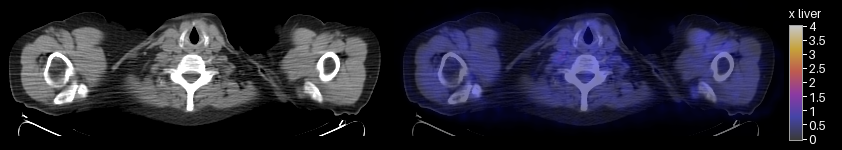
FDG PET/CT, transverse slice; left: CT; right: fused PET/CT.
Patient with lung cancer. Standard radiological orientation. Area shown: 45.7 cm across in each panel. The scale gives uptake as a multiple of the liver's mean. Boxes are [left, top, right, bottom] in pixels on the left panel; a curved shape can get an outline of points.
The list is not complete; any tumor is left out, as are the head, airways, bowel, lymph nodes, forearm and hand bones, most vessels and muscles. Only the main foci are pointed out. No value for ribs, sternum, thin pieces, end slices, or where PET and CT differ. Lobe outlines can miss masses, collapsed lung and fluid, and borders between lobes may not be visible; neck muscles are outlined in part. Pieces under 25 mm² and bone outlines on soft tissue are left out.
The slice passes through the lower neck.
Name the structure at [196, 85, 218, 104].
Left deep back muscles (part), mean uptake 0.5 times the liver's.
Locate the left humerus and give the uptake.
At [318, 51, 339, 80]; mean uptake 0.4 times the liver's.
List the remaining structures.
Cervical vertebrae (parts of two levels): [182, 55, 213, 65] and outline 182,61 186,66 203,64 204,72 217,72 194,90 190,110 187,109 188,92 164,71 177,71
Right humerus: [44, 52, 72, 86]; mean uptake 0.4 times the liver's
Left scapula: [308, 86, 318, 97]
Right scapula: [55, 81, 78, 102]
Right clavicle: [78, 86, 85, 94]
Right deep back muscles (part): [162, 83, 184, 103]; mean uptake 0.5 times the liver's